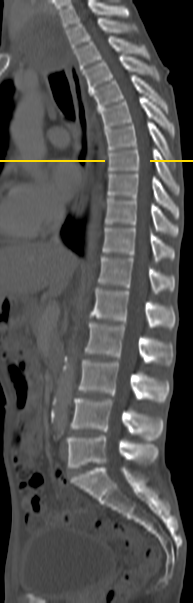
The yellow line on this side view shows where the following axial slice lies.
The line crosses the T8 vertebral body.
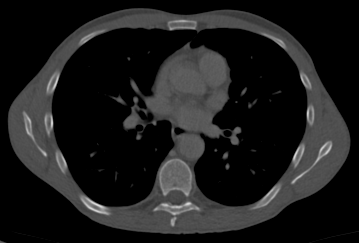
Transverse CT slice, bone window.
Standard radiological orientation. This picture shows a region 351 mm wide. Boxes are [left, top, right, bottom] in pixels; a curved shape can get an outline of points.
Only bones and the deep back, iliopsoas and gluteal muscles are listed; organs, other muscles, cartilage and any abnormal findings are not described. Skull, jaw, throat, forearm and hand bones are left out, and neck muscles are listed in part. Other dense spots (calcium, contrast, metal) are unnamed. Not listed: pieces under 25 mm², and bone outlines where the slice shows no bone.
The part of T7 is at [170, 216, 176, 225]. T8 vertebra at [160, 159, 191, 195] and [152, 201, 202, 214]. Left 4th rib: [264, 35, 285, 49]. The left 5th rib is at [300, 73, 311, 89]. The left 6th rib is at [307, 106, 313, 126]. The left 7th rib is at [292, 144, 303, 168]. Left 8th rib at [250, 184, 279, 209]. Right 4th rib: [78, 30, 103, 46]. Right 5th rib: [46, 72, 59, 94]. Right 6th rib: [44, 113, 52, 137]. The right 7th rib is at [56, 150, 66, 174]. Right 8th rib: [81, 196, 111, 214]. The sternum is at [168, 20, 196, 29]. The left scapula is at [292, 141, 331, 183]. The right scapula is at [23, 112, 46, 156]. Left deep back muscles: [178, 213, 220, 229]. Right deep back muscles at [137, 212, 169, 228].